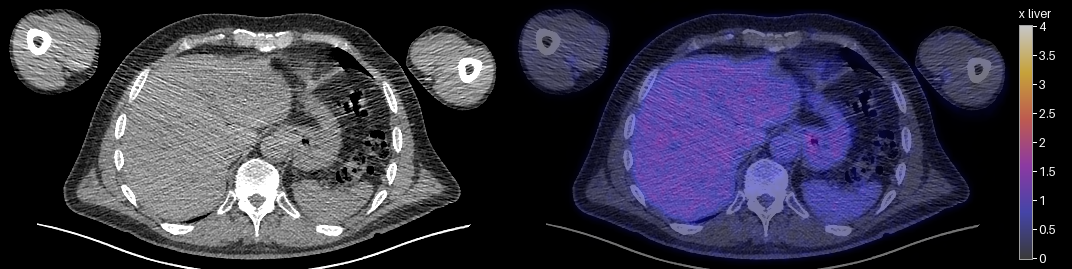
18F-FDG PET/CT, axial view; CT on the left, PET fused with CT on the right.
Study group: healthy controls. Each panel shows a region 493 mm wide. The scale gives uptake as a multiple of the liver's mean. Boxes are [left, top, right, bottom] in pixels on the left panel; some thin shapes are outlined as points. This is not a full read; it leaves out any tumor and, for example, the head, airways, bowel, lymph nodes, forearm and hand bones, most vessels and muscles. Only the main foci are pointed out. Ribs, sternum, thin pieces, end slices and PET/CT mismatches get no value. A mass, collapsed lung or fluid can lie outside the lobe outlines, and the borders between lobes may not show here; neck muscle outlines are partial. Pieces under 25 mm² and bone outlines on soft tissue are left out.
Level of the lung bases and upper abdomen.
Liver, [124, 54, 293, 219], mean uptake on this slice 1.0 times the whole liver's mean. Left upper lobe at [336, 48, 367, 73]. The spleen is at [291, 180, 372, 222], mean uptake 0.8 times the liver's. The stomach is at [286, 99, 341, 170], mean uptake 1.0 times the liver's. Aorta [260, 135, 289, 162]: mean uptake 0.8 times the liver's. Inferior vena cava: [231, 143, 242, 154]. Left deep back muscles, [261, 217, 312, 243], mean uptake 0.3 times the liver's. The right deep back muscles are at [198, 213, 252, 242], mean uptake 0.3 times the liver's. Left humerus, [458, 57, 481, 82], mean uptake 0.2 times the liver's. Right humerus, [27, 28, 50, 54], mean uptake 0.1 times the liver's. Sternum: [255, 35, 275, 50]. Vertebrae (parts of two levels) [236, 158, 278, 208] and [239, 206, 272, 232]: mean uptake 0.7 times the liver's. Right ribs at [130, 72, 146, 99] and [115, 115, 124, 137] and [115, 150, 123, 169] and [122, 186, 135, 205] and [217, 192, 235, 213] and [161, 224, 192, 234]. Left ribs: [384, 84, 395, 112] and [393, 129, 402, 151] and [387, 163, 395, 183] and [369, 190, 386, 212] and [277, 193, 299, 217] and [316, 226, 342, 234].